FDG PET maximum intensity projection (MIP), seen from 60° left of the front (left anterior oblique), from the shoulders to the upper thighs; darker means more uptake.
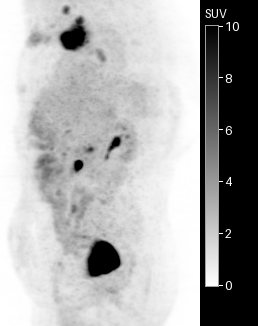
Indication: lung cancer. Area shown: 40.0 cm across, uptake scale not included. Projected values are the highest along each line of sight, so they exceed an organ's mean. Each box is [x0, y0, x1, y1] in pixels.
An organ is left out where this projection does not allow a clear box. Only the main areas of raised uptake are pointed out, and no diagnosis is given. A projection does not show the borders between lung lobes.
| Structure | Location | Uptake |
|---|---|---|
| heart | [45, 53, 107, 99] | peak SUV 3.8 in this picture |
| left kidney | [107, 116, 138, 165] | peak above SUV 10, the top of the scale |
| right kidney | [57, 139, 103, 185] | peak above SUV 10, the top of the scale |
| urinary bladder | [62, 236, 123, 284] | peak above SUV 10, the top of the scale |
Increased uptake in the chest, right of the midline covers [56, 14, 93, 54] (peak above SUV 10, the top of the scale). A focus of increased uptake lies in the lower neck or upper chest, right of the midline, at [60, 4, 71, 15]; peak SUV 7.5 in this picture. A focus of increased uptake lies in the chest, right of the midline, at [93, 47, 107, 63]; peak SUV 5.3 in this picture. There is a focus of increased uptake in the chest, right of the midline (peak SUV 4.8 in this picture), at [28, 31, 45, 45]. A focus of increased uptake lies over the right upper lobe, at [43, 35, 51, 44]; peak SUV 3.8 in this picture.
Further increased uptake at [37, 142, 55, 150], [70, 203, 81, 213], [47, 197, 59, 209] and [72, 233, 91, 239] (brightest of these: peak SUV 6.0 in this picture) lies outside the named organs, though on this projection it may overlap them. There is also increased uptake at [35, 152, 59, 188] and [32, 125, 55, 145] on this projection (brightest of these: peak SUV 6.4 in this picture).